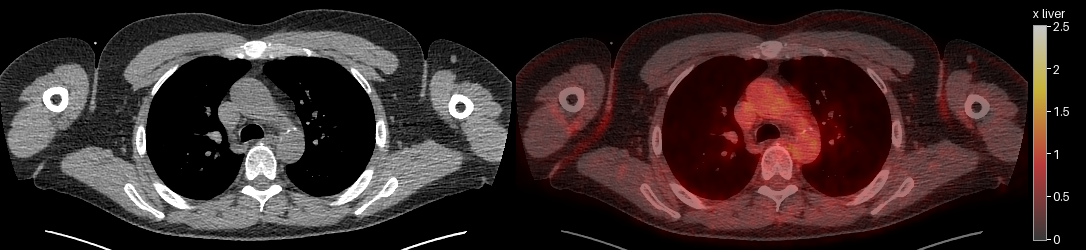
[18F]FDG PET/CT, axial view; CT on the left, PET fused with CT on the right.
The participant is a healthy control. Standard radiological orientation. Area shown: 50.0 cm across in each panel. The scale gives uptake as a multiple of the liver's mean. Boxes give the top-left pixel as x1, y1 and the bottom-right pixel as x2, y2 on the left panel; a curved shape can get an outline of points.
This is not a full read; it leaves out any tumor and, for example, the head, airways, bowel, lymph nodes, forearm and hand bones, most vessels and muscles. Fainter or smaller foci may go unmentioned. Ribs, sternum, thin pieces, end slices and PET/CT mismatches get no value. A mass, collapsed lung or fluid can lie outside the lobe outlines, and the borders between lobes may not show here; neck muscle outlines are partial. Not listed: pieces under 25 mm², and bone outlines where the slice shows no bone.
Chest.
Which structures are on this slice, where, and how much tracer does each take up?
Left lower lobe, x1=287 y1=158 x2=363 y2=195, mean uptake 0.3 times the liver's. Right lower lobe at outline 238,167 229,185 217,194 208,198 187,197 186,195 211,183 222,173. Left upper lobe, x1=265 y1=58 x2=374 y2=168, mean uptake 0.3 times the liver's. Right upper lobe, x1=147 y1=58 x2=248 y2=195, mean uptake 0.3 times the liver's. The aorta is at x1=233 y1=80 x2=304 y2=162, mean uptake 0.9 times the liver's. Left deep back muscles, x1=266 y1=196 x2=299 y2=220, mean uptake 0.5 times the liver's. The right deep back muscles are at x1=223 y1=198 x2=257 y2=221, mean uptake 0.4 times the liver's. Left humerus x1=448 y1=94 x2=473 y2=118: mean uptake 0.2 times the liver's. Right humerus x1=43 y1=86 x2=68 y2=111: mean uptake 0.2 times the liver's. Left scapula: outline 392,177 396,179 397,185 389,195 374,200 360,213 355,212 372,199. Right scapula at outline 126,184 132,185 146,203 163,215 158,217 137,205 125,191. Sternum: x1=240 y1=41 x2=270 y2=58. Vertebra, x1=246 y1=145 x2=276 y2=178 and outline 248,185 257,191 265,191 274,185 279,185 280,190 264,201 260,210 260,201 243,192 243,188, mean uptake 0.7 times the liver's. The right ribs are at x1=152 y1=67 x2=176 y2=93 and x1=137 y1=127 x2=145 y2=153 and outline 154,184 163,185 173,191 175,195 179,196 184,205 190,207 175,206 164,200. The left ribs are at x1=351 y1=68 x2=370 y2=92 and x1=375 y1=121 x2=385 y2=146 and outline 366,170 371,170 370,180 356,197 344,203 331,204 339,201.